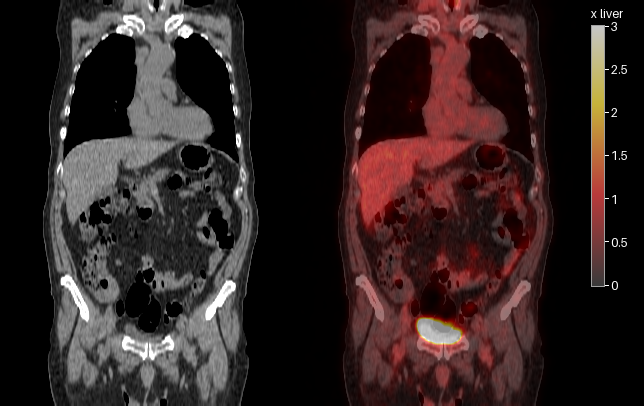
PET/CT with FDG, coronal view; left: CT; right: fused PET/CT.
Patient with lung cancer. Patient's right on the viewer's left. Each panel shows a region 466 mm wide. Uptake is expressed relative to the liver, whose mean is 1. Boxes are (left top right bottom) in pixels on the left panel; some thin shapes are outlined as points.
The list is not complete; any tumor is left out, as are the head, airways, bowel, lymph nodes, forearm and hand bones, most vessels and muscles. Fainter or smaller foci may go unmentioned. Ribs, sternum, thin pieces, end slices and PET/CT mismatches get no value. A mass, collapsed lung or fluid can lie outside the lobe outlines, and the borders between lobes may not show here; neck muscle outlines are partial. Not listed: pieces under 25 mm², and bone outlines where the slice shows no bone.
The plane lies in the middle of the trunk.
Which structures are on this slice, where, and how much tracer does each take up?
Structures:
- Urinary bladder: (125 325 161 343); peak above 3 times the liver's mean, the top of the scale
- Gallbladder: (95 187 115 199); mean uptake 0.5 times the liver's
- Liver: (63 137 175 224); here 1.0 times the whole liver's mean
- Left lower lobe: (214 144 236 158)
- Right lower lobe: outline 78,128 94,128 95,131 118,131 118,136 90,136 89,140 81,140 80,143 72,146 64,155 67,134 70,131 77,131
- Right middle lobe: (69 87 132 133); mean uptake 0.2 times the liver's
- Left upper lobe: (174 34 235 146); mean uptake 0.1 times the liver's
- Right upper lobe: (75 34 135 90); mean uptake 0.2 times the liver's
- Pancreas: (133 169 168 205); mean uptake 0.7 times the liver's
- Stomach: (179 144 212 171); mean uptake 0.3 times the liver's
- Left thyroid lobe: (156 19 161 27)
- Right thyroid lobe: (150 19 156 27)
- Myocardium: outline 174,106 201,106 202,109 206,109 212,122 212,133 206,136 205,140 199,140 198,143 187,143 186,140 176,140 175,136 169,136 162,122 167,122 178,134 183,134 184,137 200,137 207,130 206,119 201,115 200,111 189,108 188,111 181,111 180,115 175,115
- Right atrium: (126 100 158 136); mean uptake 0.7 times the liver's
- Left ventricle: (163 109 206 136); mean uptake 0.6 times the liver's
- Right ventricle: (158 122 165 133)
- Aorta: (142 44 175 115); mean uptake 0.7 times the liver's
- Left external iliac or femoral artery: (180 315 187 324)
- Left femoral artery: (192 347 194 352)
- Right external iliac artery: (105 306 111 321)
- Left external iliac or femoral vein: (177 322 190 355)
- Right external iliac or femoral vein: (105 315 115 352)
- Portal and splenic vein: (121 156 126 161)
- Pulmonary artery: (160 78 175 99); mean uptake 0.7 times the liver's
- Left gluteus minimus: (224 297 229 305)
- Right gluteus minimus: (67 294 74 314)
- Left iliopsoas: (188 294 217 352); mean uptake 0.3 times the liver's
- Right iliopsoas: (80 297 105 349); mean uptake 0.4 times the liver's
- Left ilium: outline 226,281 232,281 234,289 225,297 222,305 215,306 215,311 211,318 206,318 207,309 216,302; mean uptake 0.5 times the liver's
- Left pubic bone: (149 337 173 358); mean uptake 0.7 times the liver's
- Right ilium: outline 65,275 69,275 72,278 74,286 77,287 78,293 88,309 87,321 82,318 79,306 76,305 68,287 61,283; mean uptake 0.5 times the liver's
- Right pubic bone: (122 337 146 358); mean uptake 0.8 times the liver's
- Left clavicle: (166 16 182 33); mean uptake 0.6 times the liver's
- Right clavicle: (124 16 143 33); mean uptake 0.6 times the liver's
- Right ribs: (119 25 127 33) and (102 34 107 40) and (86 50 90 55) and (74 66 79 71) and (70 84 73 96) and (65 106 69 115) and (61 128 65 140) and (57 162 61 174)
- Left ribs: (180 25 191 36) and (202 34 206 40) and (216 50 220 55) and (226 62 231 71) and (230 84 234 93) and (233 106 236 115) and (235 134 239 146) and (240 169 245 177)